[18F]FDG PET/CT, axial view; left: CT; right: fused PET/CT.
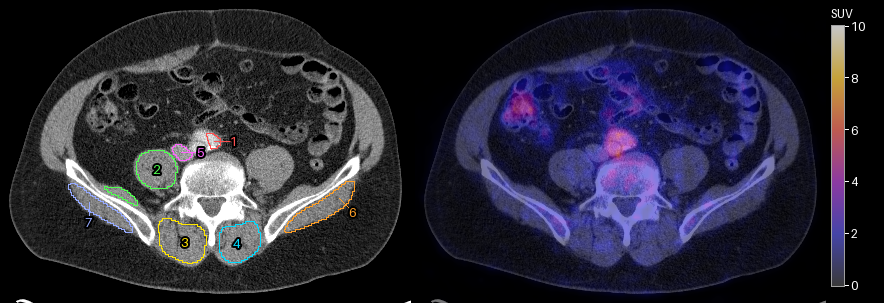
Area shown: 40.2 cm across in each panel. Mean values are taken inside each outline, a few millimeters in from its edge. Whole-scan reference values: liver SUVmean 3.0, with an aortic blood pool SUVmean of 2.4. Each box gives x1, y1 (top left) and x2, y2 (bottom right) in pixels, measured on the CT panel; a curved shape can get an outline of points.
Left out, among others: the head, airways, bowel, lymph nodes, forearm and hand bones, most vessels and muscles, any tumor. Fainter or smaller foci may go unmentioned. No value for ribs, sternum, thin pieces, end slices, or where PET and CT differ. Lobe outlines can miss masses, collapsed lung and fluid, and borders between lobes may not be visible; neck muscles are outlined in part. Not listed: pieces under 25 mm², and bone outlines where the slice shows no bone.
Level of the iliac crests.
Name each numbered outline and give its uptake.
1: left common iliac artery
2: right psoas and iliacus, SUVmean about 1.3
3: right deep back muscles, SUVmean about 1.3
4: left deep back muscles, SUVmean about 1.2
5: inferior vena cava, SUVmean about 2.1, below the liver
6: left gluteus medius, SUVmean about 0.8
7: right gluteus medius, SUVmean about 0.9
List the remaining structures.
Left psoas: x1=247 y1=146 x2=291 y2=189; SUVmean about 1.1
Left iliopsoas: x1=282 y1=189 x2=308 y2=202
Left ilium: outline 353,156 358,156 357,172 328,194 296,211 267,243 264,227 270,216 293,201 320,192; SUVmean about 1.9
Right ilium: outline 67,158 77,163 102,192 147,216 154,229 151,245 141,239 135,226 117,208 67,174; SUVmean about 2.0
Vertebra: x1=164 y1=163 x2=255 y2=245; SUVmean about 2.4
There is increased uptake at x1=199 y1=145 x2=208 y2=158 and x1=200 y1=132 x2=208 y2=139 (highest among them: peak SUV 5.8 in this picture).